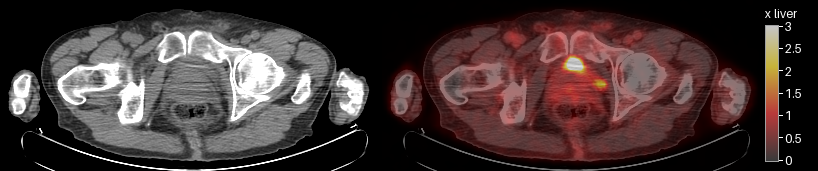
18F-FDG PET/CT, axial view; CT on the left, PET fused with CT on the right.
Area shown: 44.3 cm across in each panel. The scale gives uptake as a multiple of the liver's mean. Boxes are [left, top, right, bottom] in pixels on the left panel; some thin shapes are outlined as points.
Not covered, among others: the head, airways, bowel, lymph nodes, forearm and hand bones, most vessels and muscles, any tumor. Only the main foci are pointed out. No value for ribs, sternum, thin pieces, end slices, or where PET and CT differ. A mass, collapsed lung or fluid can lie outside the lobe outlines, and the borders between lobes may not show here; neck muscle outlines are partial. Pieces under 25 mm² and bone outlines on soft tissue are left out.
Pelvic level.
[{"structure": "urinary bladder", "location": "[173, 56, 212, 82]", "uptake": "peak above 3 times the liver's mean, the top of the scale"}, {"structure": "left femoral artery", "location": "[251, 31, 259, 39]"}, {"structure": "right femoral artery", "location": "[122, 32, 130, 41]"}, {"structure": "left femoral vein", "location": "[241, 35, 250, 44]"}, {"structure": "right femoral vein", "location": "[130, 34, 141, 44]"}, {"structure": "left gluteus maximus", "location": "[207, 105, 303, 151]", "uptake": "mean uptake 0.3 times the liver's"}, {"structure": "right gluteus maximus", "location": "[75, 110, 180, 153]", "uptake": "mean uptake 0.3 times the liver's"}, {"structure": "left iliopsoas", "location": "[255, 32, 288, 52]", "uptake": "mean uptake 0.3 times the liver's"}, {"structure": "right iliopsoas", "location": "[93, 39, 122, 58]", "uptake": "mean uptake 0.4 times the liver's"}, {"structure": "left hip bone", "location": "outline 197,31 209,33 225,46 250,51 236,67 235,76 244,86 258,93 264,92 268,98 231,121 234,100 229,66 226,62 215,62 188,53 189,37", "uptake": "mean uptake 0.5 times the liver's"}, {"structure": "right ischium", "location": "[118, 80, 144, 123]", "uptake": "mean uptake 0.5 times the liver's"}, {"structure": "right pubic bone", "location": "[157, 32, 185, 62]", "uptake": "mean uptake 0.7 times the liver's"}, {"structure": "left femur", "location": "[238, 52, 285, 94] and [292, 73, 310, 103]", "uptake": "mean uptake 0.2 times the liver's"}, {"structure": "right femur", "location": "[58, 62, 122, 104] and [128, 75, 131, 81]", "uptake": "mean uptake 0.3 times the liver's"}]
Increased uptake in or close to the urinary bladder lies at [183, 57, 201, 71]; peak above 3 times the liver's mean, the top of the scale.
There is increased uptake at [216, 82, 222, 85] (peak uptake 2.4 times the liver's mean).